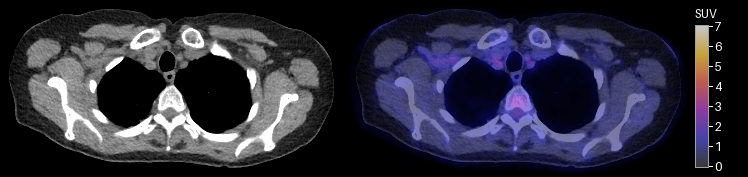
PET/CT with FDG, axial slice; CT on the left, PET fused with CT on the right.
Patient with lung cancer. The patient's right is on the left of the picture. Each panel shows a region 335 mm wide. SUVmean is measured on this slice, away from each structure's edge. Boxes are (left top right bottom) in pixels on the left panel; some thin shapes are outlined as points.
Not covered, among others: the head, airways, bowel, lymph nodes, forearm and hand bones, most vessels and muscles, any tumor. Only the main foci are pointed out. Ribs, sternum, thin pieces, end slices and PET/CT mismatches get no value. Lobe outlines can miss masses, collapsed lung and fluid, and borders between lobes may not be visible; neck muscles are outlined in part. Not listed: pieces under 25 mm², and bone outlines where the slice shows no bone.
The slice passes through the chest.
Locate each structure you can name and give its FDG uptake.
| Structure | Location | Uptake |
|---|---|---|
| left upper lobe | (176 56 250 132) | SUVmean 0.3 |
| right upper lobe | (99 59 164 126) | SUVmean 0.4 |
| left deep back muscles | (172 128 193 147) | SUVmean 0.9 |
| right deep back muscles | (143 126 165 145) | SUVmean 1.0 |
| left clavicle | (183 29 203 47) | SUVmean 1.1 |
| right clavicle | (130 30 158 48) | SUVmean 1.0 |
| left scapula | outline 285,93 295,94 297,98 285,105 273,129 273,147 265,149 264,142 257,138 237,152 244,140 259,134 274,121 280,98 | - |
| right scapula | outline 53,77 64,80 69,105 92,128 77,119 72,124 73,137 66,136 67,121 60,93 48,83 | - |
| vertebrae (parts of two levels) | (158 86 182 110) and (174 116 184 123) and (155 117 178 136) and (145 125 152 131) and (185 126 196 137) | SUVmean 2.0 |
| right ribs | (106 58 121 71) and (91 82 96 92) and (95 111 107 122) and (115 114 153 136) | - |
| left ribs | (212 47 230 60) and (247 71 254 88) and (246 105 256 120) and outline 185,112 188,113 202,131 234,136 226,140 206,138 186,121 | - |